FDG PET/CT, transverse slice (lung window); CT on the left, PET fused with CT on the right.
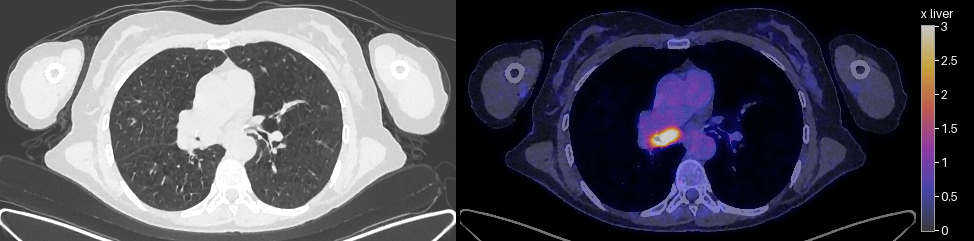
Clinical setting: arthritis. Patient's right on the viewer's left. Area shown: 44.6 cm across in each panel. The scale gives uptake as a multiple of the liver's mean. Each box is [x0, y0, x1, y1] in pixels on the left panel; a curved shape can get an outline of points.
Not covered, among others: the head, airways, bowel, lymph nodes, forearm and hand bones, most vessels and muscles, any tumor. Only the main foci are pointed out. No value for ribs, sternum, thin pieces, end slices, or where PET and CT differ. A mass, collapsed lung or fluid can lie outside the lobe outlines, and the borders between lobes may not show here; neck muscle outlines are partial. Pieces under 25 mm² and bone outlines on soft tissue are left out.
The slice passes through the chest.
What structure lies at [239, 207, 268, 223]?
Left deep back muscles.
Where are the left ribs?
At [302, 53, 325, 70] and [339, 93, 345, 107] and [343, 125, 348, 143] and [329, 162, 339, 187] and outline 248,184 254,196 266,205 283,209 305,207 305,210 294,215 265,212 248,194.
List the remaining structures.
Pulmonary artery: outline 231,70 250,74 253,81 250,100 237,107 213,132 186,135 186,122 223,103 228,92 226,74 and [274, 133, 281, 140]; mean uptake 0.8 times the liver's
Right deep back muscles: [203, 207, 230, 221]; mean uptake 0.4 times the liver's
Right humerus: [44, 61, 63, 82]; mean uptake 0.2 times the liver's
Sternum: [207, 39, 229, 48]
Right lower lobe: [115, 141, 225, 211]; mean uptake 0.1 times the liver's
Left upper lobe: [226, 41, 341, 132]; mean uptake 0.1 times the liver's
Left lower lobe: [246, 118, 343, 208]; mean uptake 0.1 times the liver's
Right upper lobe: [109, 47, 226, 158]; mean uptake 0.1 times the liver's
Vertebrae (parts of two levels): [204, 159, 260, 212] and [230, 207, 237, 215]; mean uptake 0.6 times the liver's
Aorta: [198, 75, 225, 105] and [230, 135, 255, 160]; mean uptake 0.8 times the liver's
Left humerus: [392, 60, 409, 79]; mean uptake 0.2 times the liver's
Right ribs: [114, 68, 134, 90] and [103, 114, 108, 130] and [106, 145, 113, 166] and [122, 182, 147, 210] and [180, 184, 216, 215]
Focal uptake in the chest, right of the midline, next to the pulmonary artery and the right lower lobe, at [187, 128, 221, 147]: peak over 3 x liver, where the scale ends.